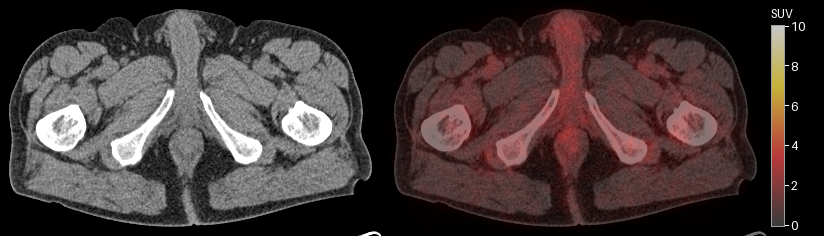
PET/CT with FDG, transverse slice; CT on the left, PET fused with CT on the right.
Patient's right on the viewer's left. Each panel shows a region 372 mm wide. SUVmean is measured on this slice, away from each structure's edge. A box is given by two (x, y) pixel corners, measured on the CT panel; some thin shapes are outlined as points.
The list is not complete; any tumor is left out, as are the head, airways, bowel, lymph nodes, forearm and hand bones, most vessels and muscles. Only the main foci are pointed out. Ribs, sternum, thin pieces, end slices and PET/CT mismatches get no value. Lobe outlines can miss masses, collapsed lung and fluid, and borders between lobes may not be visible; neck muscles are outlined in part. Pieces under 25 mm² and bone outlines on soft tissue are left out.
Pelvic level.
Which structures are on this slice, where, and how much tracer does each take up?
Outlined structures:
Left gluteus maximus: (212, 150)-(350, 208); mean SUV 0.8
Right gluteus maximus: (30, 153)-(163, 211); mean SUV 0.8
Left iliopsoas muscle: (280, 87)-(294, 103)
Right iliopsoas muscle: (72, 84)-(94, 108); mean SUV 1.4
Left ischiopubic ramus and ischium: outline (200, 92) (210, 98) (214, 111) (227, 126) (260, 144) (256, 160) (243, 163) (235, 159) (204, 109); mean SUV 1.7
Right ischiopubic ramus and ischium: outline (167, 90) (173, 90) (173, 99) (162, 119) (146, 135) (139, 159) (125, 165) (118, 162) (112, 154) (112, 141) (139, 129) (157, 111); mean SUV 1.6
Left femur: (281, 101)-(332, 145); mean SUV 1.3
Right femur: (36, 105)-(85, 151); mean SUV 1.1